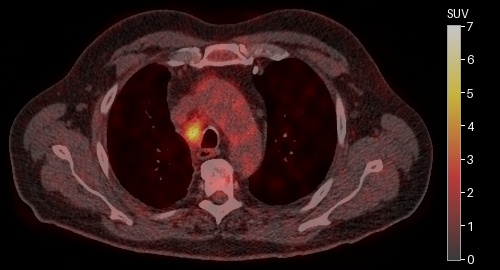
FDG PET/CT, transverse slice; fused image.
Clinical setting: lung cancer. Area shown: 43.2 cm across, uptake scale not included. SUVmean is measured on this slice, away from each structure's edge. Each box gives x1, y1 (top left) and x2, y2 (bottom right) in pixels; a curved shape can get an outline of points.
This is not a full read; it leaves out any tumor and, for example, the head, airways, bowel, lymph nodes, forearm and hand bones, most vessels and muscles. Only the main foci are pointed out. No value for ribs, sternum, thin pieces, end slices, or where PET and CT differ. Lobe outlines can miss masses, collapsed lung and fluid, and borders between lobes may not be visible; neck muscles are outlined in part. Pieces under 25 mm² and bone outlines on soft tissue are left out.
The slice passes through the chest.
Structures:
- Left lower lobe: x1=250 y1=182 x2=294 y2=204
- Left upper lobe: x1=250 y1=60 x2=336 y2=198; SUVmean 0.5
- Right upper lobe: x1=107 y1=65 x2=192 y2=207; SUVmean 0.5
- Aorta: x1=198 y1=78 x2=263 y2=174; SUVmean 1.4
- Left deep back muscles: x1=224 y1=211 x2=259 y2=233; SUVmean 0.6
- Right deep back muscles: x1=178 y1=211 x2=214 y2=233; SUVmean 0.7
- Left scapula: outline 374,160 381,161 381,169 368,173 354,195 328,214 327,223 303,230 299,228 351,194 358,187 367,164
- Right scapula: outline 55,145 64,146 68,150 76,175 124,214 130,220 129,224 111,217 111,209 107,203 76,178 69,162 54,152 52,148
- Sternum: x1=196 y1=43 x2=250 y2=66
- Vertebra: x1=200 y1=160 x2=242 y2=222; SUVmean 1.4
- Right ribs: x1=101 y1=86 x2=115 y2=114 and x1=98 y1=144 x2=109 y2=173 and x1=152 y1=211 x2=178 y2=218
- Left ribs: x1=274 y1=51 x2=288 y2=59 and x1=337 y1=98 x2=345 y2=144 and x1=301 y1=181 x2=330 y2=210
A focus of increased uptake lies in the chest, right of the midline, next to the right upper lobe, at x1=184 y1=119 x2=202 y2=143; peak SUV 5.8 in this picture.